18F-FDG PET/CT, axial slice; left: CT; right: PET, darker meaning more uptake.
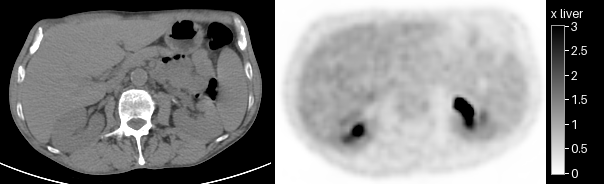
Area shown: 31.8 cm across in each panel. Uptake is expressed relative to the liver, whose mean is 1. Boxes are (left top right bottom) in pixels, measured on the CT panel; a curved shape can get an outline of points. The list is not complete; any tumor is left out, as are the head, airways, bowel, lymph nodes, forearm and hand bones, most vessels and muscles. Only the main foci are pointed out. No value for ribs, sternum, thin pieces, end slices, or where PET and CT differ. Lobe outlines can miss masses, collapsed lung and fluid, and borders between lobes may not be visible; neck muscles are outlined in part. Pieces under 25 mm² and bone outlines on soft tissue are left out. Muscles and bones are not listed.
Abdomen.
Outlined structures:
- Left kidney: (199 101 217 127) and (173 110 193 124); mean uptake 1.4 times the liver's
- Right kidney: (53 107 85 145) and (90 116 102 132); mean uptake 1.4 times the liver's
- Liver: (22 18 170 141); mean uptake on this slice 1.0 times the whole liver's mean
- Pancreas: (125 47 158 65)
- Spleen: (217 49 247 129); mean uptake 0.8 times the liver's
- Stomach: (164 20 202 51); mean uptake 0.5 times the liver's
- Aorta: (130 68 147 85); mean uptake 0.9 times the liver's
- Inferior vena cava: (105 74 124 91)
Increased uptake in or close to the left kidney lies at (179 97 199 129); peak above 3 times the liver's mean, the top of the scale. Increased uptake in or close to the right kidney lies at (69 123 89 141); peak above 3 times the liver's mean, the top of the scale.